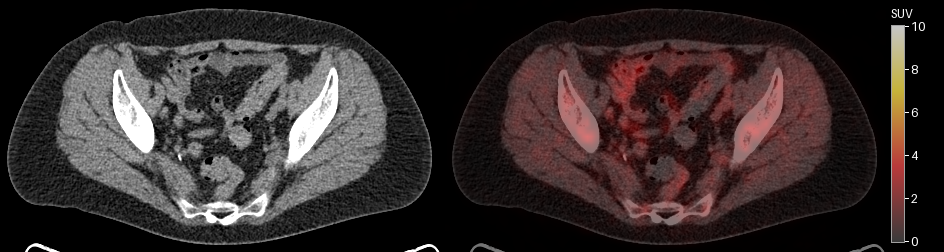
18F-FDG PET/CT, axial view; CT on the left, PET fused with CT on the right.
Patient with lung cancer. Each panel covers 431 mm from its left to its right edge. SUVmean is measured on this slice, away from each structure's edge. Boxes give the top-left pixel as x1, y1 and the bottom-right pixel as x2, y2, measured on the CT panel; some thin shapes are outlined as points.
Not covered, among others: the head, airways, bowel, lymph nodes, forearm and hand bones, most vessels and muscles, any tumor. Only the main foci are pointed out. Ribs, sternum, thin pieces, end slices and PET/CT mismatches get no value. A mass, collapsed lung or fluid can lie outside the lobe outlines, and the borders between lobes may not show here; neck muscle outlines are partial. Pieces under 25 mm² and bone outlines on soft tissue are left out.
Pelvic level.
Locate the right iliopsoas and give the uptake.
At x1=121 y1=52 x2=161 y2=113; SUVmean 0.8.
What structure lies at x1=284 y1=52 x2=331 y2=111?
Left iliopsoas, SUVmean 0.9.
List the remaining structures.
Left gluteus medius: outline 350,61 358,61 371,78 383,111 382,134 374,144 312,160 319,146 358,113; SUVmean 1.1
Left external iliac vein: x1=274 y1=93 x2=285 y2=111
Right external iliac vein: x1=167 y1=84 x2=178 y2=102
Right ilium: x1=113 y1=69 x2=152 y2=151; SUVmean 1.8
Sacrum: x1=178 y1=194 x2=268 y2=224; SUVmean 1.1
Left iliac artery: x1=281 y1=83 x2=286 y2=93
Right external iliac artery: x1=161 y1=75 x2=170 y2=84
Left ilium: x1=287 y1=68 x2=337 y2=162; SUVmean 1.8
Right gluteus maximus: outline 61,135 95,146 154,181 177,206 180,219 76,167 62,151; SUVmean 0.8
Left gluteus maximus: outline 366,151 375,152 375,162 365,173 318,191 286,210 269,213 276,198 313,169 346,155; SUVmean 0.8
Left gluteus minimus: x1=324 y1=65 x2=354 y2=134; SUVmean 1.1
Right gluteus medius: outline 87,55 95,55 98,65 86,92 86,102 100,124 131,152 132,157 98,142 70,136 62,130 61,111 67,83 73,69; SUVmean 1.0
Right gluteus minimus: x1=90 y1=57 x2=123 y2=134; SUVmean 1.0